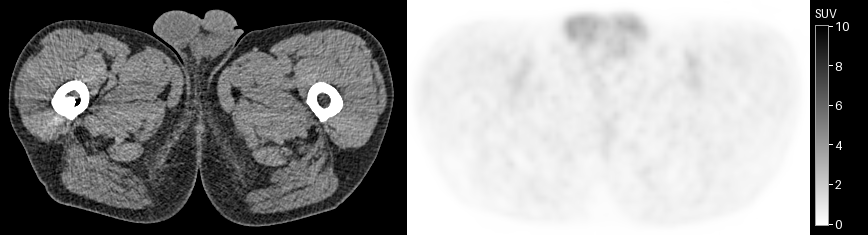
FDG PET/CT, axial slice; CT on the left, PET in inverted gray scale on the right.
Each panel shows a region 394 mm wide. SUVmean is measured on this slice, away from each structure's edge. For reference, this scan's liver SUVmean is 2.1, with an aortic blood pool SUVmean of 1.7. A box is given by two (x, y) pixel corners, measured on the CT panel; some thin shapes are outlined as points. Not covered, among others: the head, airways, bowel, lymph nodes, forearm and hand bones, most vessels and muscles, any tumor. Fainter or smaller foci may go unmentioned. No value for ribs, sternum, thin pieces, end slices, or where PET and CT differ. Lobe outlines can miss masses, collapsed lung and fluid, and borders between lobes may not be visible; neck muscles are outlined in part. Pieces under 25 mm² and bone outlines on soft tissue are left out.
Upper thighs.
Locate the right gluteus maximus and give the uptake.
At (66, 144)-(140, 203); SUVmean 0.6.
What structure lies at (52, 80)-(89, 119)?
Right femur, SUVmean 0.6.
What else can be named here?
Left femur: (307, 81)-(342, 121); SUVmean 0.6
Left gluteus maximus: (266, 149)-(328, 205); SUVmean 0.6